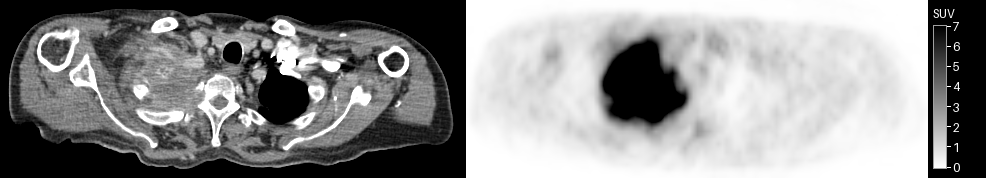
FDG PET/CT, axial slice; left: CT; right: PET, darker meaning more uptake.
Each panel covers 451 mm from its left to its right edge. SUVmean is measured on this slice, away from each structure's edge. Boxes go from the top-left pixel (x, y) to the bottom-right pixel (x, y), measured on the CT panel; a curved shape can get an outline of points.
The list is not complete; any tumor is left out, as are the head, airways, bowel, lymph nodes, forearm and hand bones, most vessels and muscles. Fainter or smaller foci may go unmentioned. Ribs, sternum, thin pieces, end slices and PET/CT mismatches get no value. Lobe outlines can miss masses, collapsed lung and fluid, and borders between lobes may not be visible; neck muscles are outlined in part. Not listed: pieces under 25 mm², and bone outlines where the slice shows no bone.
The slice passes through the thoracic inlet.
Outlined structures:
Left upper lobe: (259, 69) to (306, 122); SUVmean 0.4
Left thyroid lobe: (234, 33) to (256, 52); SUVmean 2.4
Right thyroid lobe: (212, 31) to (233, 49); SUVmean 2.1
Left deep back muscles: (222, 118) to (249, 143); SUVmean 2.1
Right deep back muscles: (184, 118) to (209, 142)
Left clavicle: (272, 20) to (295, 35); SUVmean 1.1
Right clavicle: (151, 18) to (177, 32); SUVmean 1.6
Left humerus: (378, 46) to (408, 77); SUVmean 0.6
Right humerus: (37, 28) to (78, 71); SUVmean 0.6
Left scapula: outline (365, 80) (371, 81) (367, 86) (370, 97) (366, 104) (353, 104) (333, 128) (285, 148) (299, 136) (305, 138) (331, 126) (345, 110) (354, 88); SUVmean 0.9
Right scapula: outline (85, 55) (101, 98) (112, 115) (125, 127) (143, 133) (154, 146) (115, 122) (92, 88) (74, 84) (70, 70); SUVmean 1.3
Vertebrae (parts of two levels): (198, 75) to (238, 145) and (185, 114) to (192, 120) and (239, 114) to (249, 125)
Right ribs: (135, 87) to (147, 97) and (138, 110) to (184, 123)
Left ribs: (280, 66) to (297, 76) and (308, 87) to (323, 102) and (247, 109) to (264, 123) and (293, 114) to (314, 128)
Increased uptake in the chest, right of the midline, next to the spine covers (134, 33) to (223, 130) (peak above SUV 7, the top of the scale).